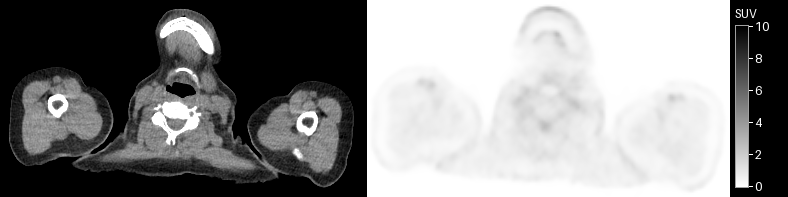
FDG PET/CT, axial slice; left: CT; right: PET, darker meaning more uptake.
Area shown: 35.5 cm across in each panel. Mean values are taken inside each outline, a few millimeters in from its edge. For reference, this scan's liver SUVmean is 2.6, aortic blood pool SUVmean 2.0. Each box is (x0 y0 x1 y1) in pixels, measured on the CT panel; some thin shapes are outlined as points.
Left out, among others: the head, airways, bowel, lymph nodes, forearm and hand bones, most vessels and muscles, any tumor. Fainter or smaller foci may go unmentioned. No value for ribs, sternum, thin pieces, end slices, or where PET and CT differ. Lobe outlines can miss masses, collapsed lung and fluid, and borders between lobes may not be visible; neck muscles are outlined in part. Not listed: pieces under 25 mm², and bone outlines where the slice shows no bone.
Level of the middle cervical spine.
[{"structure": "left paraspinal muscles (part)", "location": "(181 139 193 150)"}, {"structure": "left humerus", "location": "(297 111 317 134)", "uptake": "mean SUV 0.7"}, {"structure": "right humerus", "location": "(48 94 67 116)", "uptake": "mean SUV 0.7"}, {"structure": "cervical vertebrae (parts of two levels)", "location": "outline 168,103 180,103 189,109 195,107 188,112 190,117 199,114 195,126 181,131 174,137 174,142 169,143 169,133 155,123 153,117 162,120 169,132 179,131 188,119 164,114 161,106 154,108 and (154 112 162 119)", "uptake": "mean SUV 0.9"}]